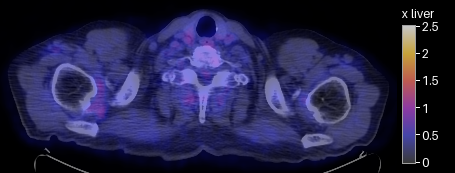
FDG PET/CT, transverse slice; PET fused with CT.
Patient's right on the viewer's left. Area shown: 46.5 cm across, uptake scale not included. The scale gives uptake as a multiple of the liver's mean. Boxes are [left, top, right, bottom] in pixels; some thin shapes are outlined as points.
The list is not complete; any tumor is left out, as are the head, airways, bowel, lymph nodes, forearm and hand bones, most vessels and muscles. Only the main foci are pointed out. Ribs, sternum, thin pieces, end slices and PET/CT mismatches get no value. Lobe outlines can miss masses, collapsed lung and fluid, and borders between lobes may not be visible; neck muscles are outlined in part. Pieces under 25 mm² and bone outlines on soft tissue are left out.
Level of the lower cervical spine.
Left thyroid lobe: [215, 23, 226, 40]. Right thyroid lobe: [184, 20, 197, 37]. Left deep back muscles (part) at [209, 89, 232, 121]. Right deep back muscles (part): [172, 86, 196, 117]. Left clavicle at [266, 77, 293, 115]. Right clavicle at [108, 71, 138, 105]. The left humerus is at [306, 77, 350, 124]. Right humerus: [52, 63, 96, 111]. Left scapula: [302, 134, 331, 147]. Right scapula: [67, 120, 97, 135]. The vertebrae (parts of three levels) are at [196, 46, 215, 52] and [169, 51, 238, 67] and outline 174,70 193,72 196,81 203,87 211,84 218,73 234,73 238,85 214,86 207,96 204,120 201,122 200,97 196,85 192,82 171,83. Right rib: [162, 73, 169, 80]. Left rib: [236, 74, 248, 83].